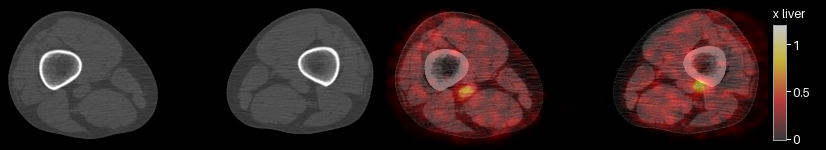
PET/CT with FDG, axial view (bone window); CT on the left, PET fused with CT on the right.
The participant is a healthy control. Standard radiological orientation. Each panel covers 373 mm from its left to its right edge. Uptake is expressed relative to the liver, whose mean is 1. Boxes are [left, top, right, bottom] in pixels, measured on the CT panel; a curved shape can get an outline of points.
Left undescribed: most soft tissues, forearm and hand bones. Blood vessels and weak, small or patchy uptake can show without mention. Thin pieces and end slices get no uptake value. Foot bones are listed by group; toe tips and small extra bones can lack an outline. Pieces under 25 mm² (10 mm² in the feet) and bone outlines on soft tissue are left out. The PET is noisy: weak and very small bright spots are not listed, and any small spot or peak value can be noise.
Thigh level.
Outlined structures:
- Left femur: [297, 46, 339, 86]; about 0.2 x liver
- Right femur: [39, 49, 82, 90]; about 0.1 x liver